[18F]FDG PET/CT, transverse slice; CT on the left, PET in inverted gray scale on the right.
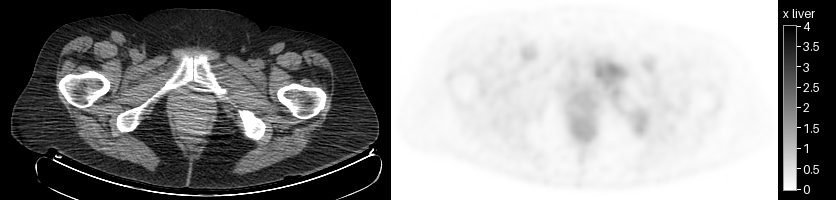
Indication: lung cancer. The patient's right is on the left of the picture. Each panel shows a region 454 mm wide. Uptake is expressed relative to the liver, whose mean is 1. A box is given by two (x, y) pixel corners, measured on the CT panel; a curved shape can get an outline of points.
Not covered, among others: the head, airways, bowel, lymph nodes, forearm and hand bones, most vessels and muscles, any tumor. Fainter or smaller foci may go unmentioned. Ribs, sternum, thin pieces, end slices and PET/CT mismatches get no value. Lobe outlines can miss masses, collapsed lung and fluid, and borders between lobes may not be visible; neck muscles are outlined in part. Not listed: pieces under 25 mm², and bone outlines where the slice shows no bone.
The slice passes through the pelvis.
Anatomy and uptake:
- Left gluteus maximus: (238, 126)-(315, 173); mean uptake 0.2 times the liver's
- Right gluteus maximus: outline (74, 113) (93, 120) (111, 136) (129, 138) (142, 144) (154, 155) (155, 164) (151, 167) (144, 166) (92, 147) (76, 129) (72, 118); mean uptake 0.3 times the liver's
- Left iliopsoas: (270, 67)-(288, 84); mean uptake 0.2 times the liver's
- Right iliopsoas: (104, 59)-(120, 77); mean uptake 0.3 times the liver's
- Left pubic bone: (193, 53)-(225, 99); mean uptake 0.7 times the liver's
- Left ischium: (238, 111)-(265, 139); mean uptake 0.8 times the liver's
- Right ischium and pubic bone: outline (185, 52) (192, 57) (191, 78) (150, 100) (137, 116) (135, 127) (129, 131) (121, 131) (117, 126) (118, 116) (151, 99) (173, 75) (182, 53); mean uptake 0.4 times the liver's
- Left femur: (277, 84)-(325, 118); mean uptake 0.2 times the liver's
- Right femur: (59, 71)-(109, 107); mean uptake 0.3 times the liver's